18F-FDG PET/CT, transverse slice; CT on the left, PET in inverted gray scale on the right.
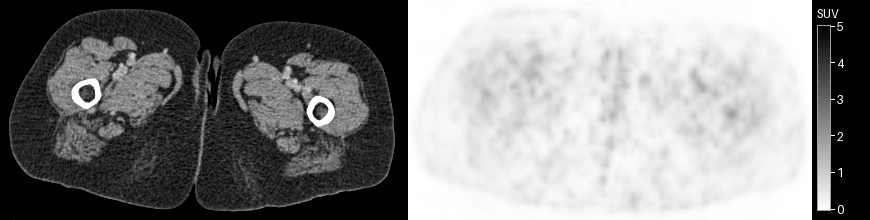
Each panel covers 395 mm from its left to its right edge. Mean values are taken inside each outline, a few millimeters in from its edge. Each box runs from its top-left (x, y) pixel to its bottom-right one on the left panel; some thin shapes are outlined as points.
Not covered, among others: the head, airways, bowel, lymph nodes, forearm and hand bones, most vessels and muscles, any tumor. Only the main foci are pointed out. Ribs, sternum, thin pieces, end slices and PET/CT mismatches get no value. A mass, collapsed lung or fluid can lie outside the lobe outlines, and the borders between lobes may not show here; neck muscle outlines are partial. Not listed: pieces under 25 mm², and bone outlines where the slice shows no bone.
Level of the upper thighs, below the pelvic bones.
Left gluteus maximus, (291, 142) to (336, 173), SUVmean 0.5. Right gluteus maximus, (62, 125) to (98, 156), SUVmean 0.4. The left femur is at (307, 96) to (334, 125), SUVmean 1.1. Right femur, (71, 78) to (100, 108), SUVmean 0.8.